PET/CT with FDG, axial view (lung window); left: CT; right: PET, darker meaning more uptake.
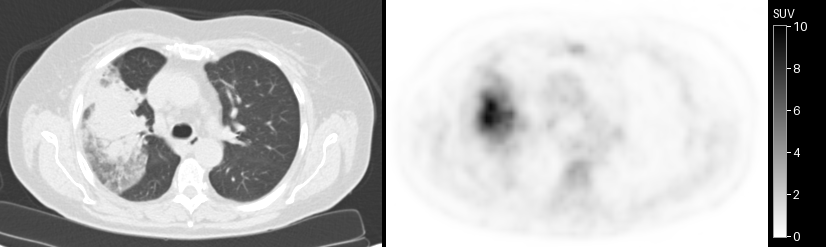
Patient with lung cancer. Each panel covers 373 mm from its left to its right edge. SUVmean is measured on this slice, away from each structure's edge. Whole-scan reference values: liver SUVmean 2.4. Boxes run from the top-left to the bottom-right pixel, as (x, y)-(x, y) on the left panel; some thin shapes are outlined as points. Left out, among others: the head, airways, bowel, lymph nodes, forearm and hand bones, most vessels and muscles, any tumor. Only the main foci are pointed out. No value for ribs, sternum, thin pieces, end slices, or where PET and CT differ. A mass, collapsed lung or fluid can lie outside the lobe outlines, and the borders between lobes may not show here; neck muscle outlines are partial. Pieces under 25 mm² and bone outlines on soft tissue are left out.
Thoracic level.
Outlined structures:
- Lower lobe of the left lung: (209, 155)-(286, 202); mean SUV 0.4, well below the liver
- Lower lobe of the right lung: (116, 152)-(180, 200); mean SUV 0.6, well below the liver
- Upper lobe of the left lung: (204, 50)-(299, 169); mean SUV 0.4, well below the liver
- Upper lobe of the right lung: (107, 47)-(165, 92) and outline (144, 101) (154, 112) (150, 126) (152, 132) (165, 140) (172, 153) (153, 163) (142, 176) (147, 165) (143, 152) (147, 125) (138, 110) and (98, 169)-(105, 174); mean SUV 0.6, well below the liver
- Aorta: (167, 75)-(199, 106) and (195, 138)-(222, 166); mean SUV 1.6, below the liver
- Left paraspinal muscles: (195, 204)-(228, 222); mean SUV 1.0
- Right paraspinal muscles: (153, 204)-(186, 222); mean SUV 1.0
- Left scapula: outline (333, 133) (336, 134) (336, 139) (326, 147) (322, 165) (296, 191) (292, 201) (287, 202) (293, 190) (316, 170) (323, 157) (323, 144) (326, 138)
- Right scapula: outline (44, 131) (50, 132) (56, 137) (59, 162) (69, 175) (83, 187) (92, 203) (84, 201) (82, 190) (59, 166) (55, 158) (56, 148) (44, 137) (42, 134)
- Sternum: (176, 44)-(207, 59)
- Vertebra: (178, 160)-(203, 193) and (172, 194)-(209, 211); mean SUV 2.7
- Right ribs: (96, 49)-(122, 68) and (73, 97)-(82, 128) and (78, 154)-(94, 185)
- Left ribs: (260, 52)-(280, 65) and (293, 84)-(303, 103) and (300, 124)-(306, 154) and (240, 187)-(283, 210)
An area of increased uptake lies in the chest, right of the midline, covering (89, 83)-(132, 143); SUV up to 9.5 here.